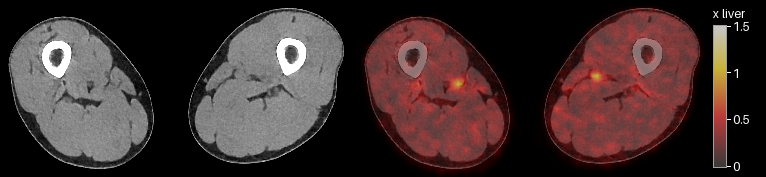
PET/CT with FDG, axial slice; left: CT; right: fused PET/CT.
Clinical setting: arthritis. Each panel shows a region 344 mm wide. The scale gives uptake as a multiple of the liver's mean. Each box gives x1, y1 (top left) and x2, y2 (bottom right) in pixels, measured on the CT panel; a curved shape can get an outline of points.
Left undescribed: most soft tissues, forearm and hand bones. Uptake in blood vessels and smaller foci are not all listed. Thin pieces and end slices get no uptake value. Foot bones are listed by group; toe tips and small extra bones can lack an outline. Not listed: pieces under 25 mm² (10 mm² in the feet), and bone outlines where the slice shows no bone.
The slice passes through the thighs.
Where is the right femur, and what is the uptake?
At x1=42 y1=39 x2=72 y2=77; mean uptake 0.1 times the liver's.
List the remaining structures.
Left femur: x1=276 y1=36 x2=307 y2=74; mean uptake 0.2 times the liver's